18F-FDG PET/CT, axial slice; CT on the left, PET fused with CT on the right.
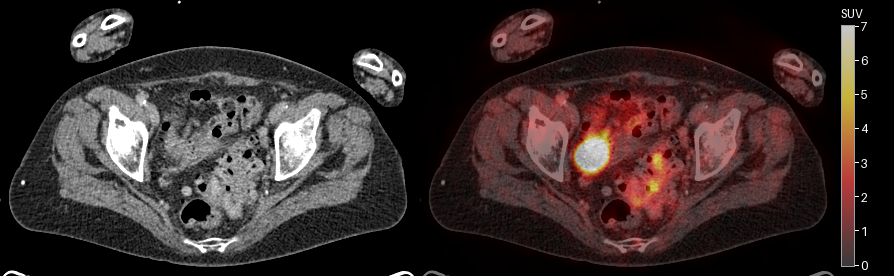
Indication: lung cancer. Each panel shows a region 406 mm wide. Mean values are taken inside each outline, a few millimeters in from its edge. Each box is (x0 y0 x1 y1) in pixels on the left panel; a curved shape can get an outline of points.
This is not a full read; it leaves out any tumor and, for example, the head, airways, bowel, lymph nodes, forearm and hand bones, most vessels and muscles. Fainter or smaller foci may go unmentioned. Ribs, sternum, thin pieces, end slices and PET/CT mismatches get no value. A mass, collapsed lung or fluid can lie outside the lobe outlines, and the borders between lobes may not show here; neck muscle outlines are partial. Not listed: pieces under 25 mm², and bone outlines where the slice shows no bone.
The slice passes through the pelvis.
[{"structure": "left external iliac or femoral artery", "location": "(279 102 288 110)"}, {"structure": "right external iliac or femoral artery", "location": "(136 94 146 104)"}, {"structure": "left external iliac or femoral vein", "location": "(269 105 282 122)"}, {"structure": "right external iliac or femoral vein", "location": "(146 103 158 124)"}, {"structure": "left gluteus maximus", "location": "outline 355,174 360,177 359,192 348,201 309,208 263,238 247,238 247,231 255,220 293,194", "uptake": "SUVmean 0.5"}, {"structure": "right gluteus maximus", "location": "outline 67,168 81,176 108,183 148,206 180,237 185,249 167,244 112,208 64,195 59,179", "uptake": "SUVmean 0.5"}, {"structure": "left gluteus medius", "location": "(323 125 368 179)", "uptake": "SUVmean 0.9"}, {"structure": "right gluteus medius", "location": "(55 116 92 172)", "uptake": "SUVmean 0.7"}, {"structure": "left gluteus minimus", "location": "outline 332,116 339,117 342,123 339,144 319,168 304,173 326,139", "uptake": "SUVmean 0.6"}, {"structure": "right gluteus minimus", "location": "outline 89,113 94,116 95,135 115,168 102,164 82,138 82,123", "uptake": "SUVmean 0.7"}, {"structure": "left iliopsoas", "location": "(283 94 335 121)", "uptake": "SUVmean 0.8"}, {"structure": "right iliopsoas", "location": "(99 89 145 121)", "uptake": "SUVmean 1.2"}, {"structure": "left ilium and acetabulum", "location": "(275 109 320 179)", "uptake": "SUVmean 1.0"}, {"structure": "right ilium and acetabulum", "location": "(106 106 148 181)", "uptake": "SUVmean 0.9"}, {"structure": "sacrum", "location": "(184 237 235 252)"}]
There is also increased uptake at (229 181 237 192) and (233 154 240 168) (brightest of these: peak SUV 5.3 in this picture), outside the named organs. Uptake is also increased at (154 131 189 173) (peak above SUV 7, the top of the scale).